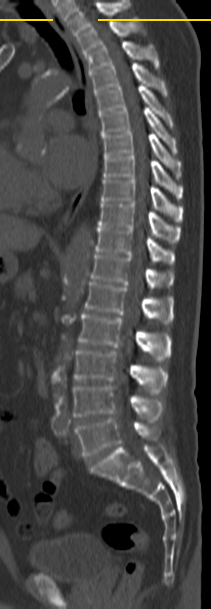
The yellow line on this side view shows where the following axial slice lies.
The line crosses the T1 vertebral body.
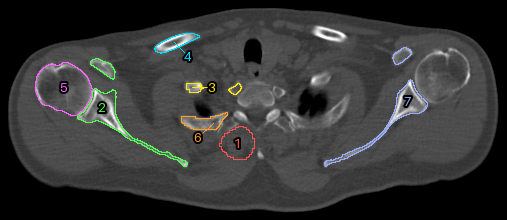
Transverse CT slice, bone window.
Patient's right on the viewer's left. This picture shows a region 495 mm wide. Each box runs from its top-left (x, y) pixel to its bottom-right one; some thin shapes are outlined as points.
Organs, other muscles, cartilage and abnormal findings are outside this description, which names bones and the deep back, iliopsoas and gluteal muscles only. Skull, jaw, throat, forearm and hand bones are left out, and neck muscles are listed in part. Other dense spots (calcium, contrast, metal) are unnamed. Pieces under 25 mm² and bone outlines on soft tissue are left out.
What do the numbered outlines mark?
1: right deep back muscles
2: right scapula
3: right 1st rib
4: right clavicle
5: right humerus
6: right 2nd rib
7: left scapula
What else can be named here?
Part of C7: (249, 80) to (266, 85)
T1 vertebra: (238, 87) to (274, 106) and (266, 116) to (274, 123)
Part of T2: (267, 109) to (294, 132) and (218, 117) to (237, 132) and (233, 110) to (246, 119)
Left 1st rib: (310, 73) to (329, 86) and (275, 88) to (285, 97)
Left 2nd rib: outline (344, 96) (348, 96) (345, 111) (328, 126) (295, 127) (285, 113) (287, 111) (309, 121) (317, 120) (340, 103)
Left clavicle: (311, 26) to (347, 42)
Left humerus: (414, 48) to (469, 103)
Left deep back muscles: (264, 127) to (295, 157)